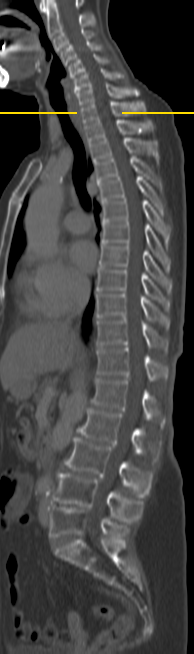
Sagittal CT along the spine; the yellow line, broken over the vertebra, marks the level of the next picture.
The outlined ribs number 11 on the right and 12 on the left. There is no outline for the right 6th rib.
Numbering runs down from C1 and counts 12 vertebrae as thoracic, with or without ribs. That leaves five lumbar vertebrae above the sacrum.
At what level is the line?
The slice is at T1.
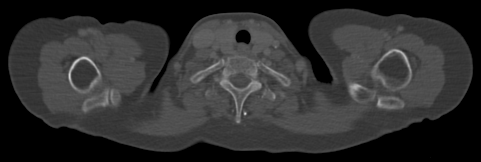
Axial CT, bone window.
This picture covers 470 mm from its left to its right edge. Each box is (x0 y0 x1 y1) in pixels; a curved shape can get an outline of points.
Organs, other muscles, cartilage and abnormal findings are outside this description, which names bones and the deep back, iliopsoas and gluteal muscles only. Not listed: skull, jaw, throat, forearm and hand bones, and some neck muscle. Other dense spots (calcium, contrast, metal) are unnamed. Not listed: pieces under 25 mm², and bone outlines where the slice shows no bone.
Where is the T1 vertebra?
Outline 232,56 252,59 257,68 254,80 260,82 259,89 250,92 243,101 240,121 235,120 235,99 215,80 221,77 227,58.
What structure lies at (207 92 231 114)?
Right deep back muscles.
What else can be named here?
Part of T2: (263 88 274 98) and (206 90 212 95)
Right 1st rib: (190 62 220 83)
Left scapula: (377 89 402 109)
Left clavicle: (347 80 374 98)
Right clavicle: (110 89 119 103)
Left humerus: (371 48 411 92)
Right humerus: (68 56 103 95)
Left deep back muscles: (246 96 271 117)
Right scapula: (83 85 110 111)
Left 1st rib: (268 70 290 86)